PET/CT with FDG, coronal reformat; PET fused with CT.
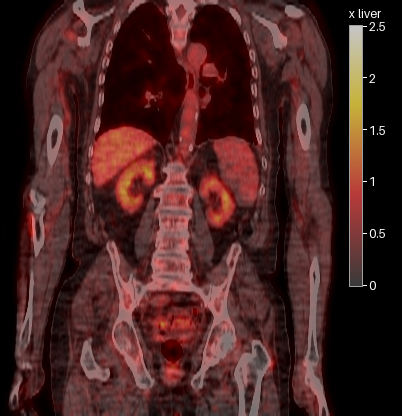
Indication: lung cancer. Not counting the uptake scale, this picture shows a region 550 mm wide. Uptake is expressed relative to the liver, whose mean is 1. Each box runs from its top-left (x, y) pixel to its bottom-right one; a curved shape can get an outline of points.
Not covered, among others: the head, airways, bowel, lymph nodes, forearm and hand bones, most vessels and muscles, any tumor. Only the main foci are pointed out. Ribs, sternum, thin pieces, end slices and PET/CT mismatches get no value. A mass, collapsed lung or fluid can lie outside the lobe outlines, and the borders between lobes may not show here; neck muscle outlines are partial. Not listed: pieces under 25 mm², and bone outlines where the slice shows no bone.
The plane lies in the back part of the trunk.
| Structure | Location | Uptake |
|---|---|---|
| left kidney | (199, 175) to (234, 227) | mean uptake 1.0 times the liver's |
| right kidney | (115, 160) to (154, 212) | mean uptake 1.2 times the liver's |
| liver | (92, 128) to (155, 187) | here 1.0 times the whole liver's mean |
| left lower lobe | (196, 88) to (256, 143) and (191, 38) to (195, 40) and (200, 91) to (204, 93) | mean uptake 0.2 times the liver's |
| right lower lobe | (96, 53) to (185, 143) | mean uptake 0.3 times the liver's |
| left upper lobe | (191, 6) to (249, 96) | mean uptake 0.2 times the liver's |
| right upper lobe | (105, 3) to (172, 90) | mean uptake 0.2 times the liver's |
| spleen | (214, 138) to (258, 205) | mean uptake 0.7 times the liver's |
| aorta | (180, 94) to (198, 155) and (188, 44) to (207, 68) | mean uptake 0.7 times the liver's |
| pulmonary artery | (204, 66) to (215, 77) | mean uptake 0.7 times the liver's |
| left gluteus medius | (235, 253) to (270, 337) | mean uptake 0.3 times the liver's |
| right gluteus medius | (74, 250) to (109, 331) | mean uptake 0.3 times the liver's |
| left gluteus minimus | outline (230, 297) (234, 297) (234, 306) (238, 318) (246, 328) (248, 337) (241, 337) (236, 331) (228, 309) | - |
| right gluteus minimus | (109, 297) to (117, 327) | - |
| left psoas | (193, 197) to (212, 262) | mean uptake 0.2 times the liver's |
| left iliacus | (213, 263) to (224, 281) | - |
| right psoas | (135, 194) to (154, 255) | mean uptake 0.2 times the liver's |
| right iliacus | (122, 260) to (128, 274) | - |
| left ilium, acetabulum and ischium | outline (233, 244) (240, 244) (240, 252) (226, 297) (226, 312) (234, 328) (235, 340) (228, 347) (226, 356) (223, 359) (219, 359) (214, 365) (208, 366) (203, 375) (201, 387) (194, 390) (191, 387) (191, 378) (194, 372) (200, 371) (205, 344) (214, 318) (210, 307) (206, 306) (206, 303) (211, 296) (212, 288) (219, 288) (227, 277) (227, 256) | mean uptake 0.4 times the liver's |
| right ilium, acetabulum and ischium | outline (108, 241) (113, 241) (119, 256) (121, 281) (128, 282) (130, 275) (132, 278) (135, 306) (130, 313) (130, 318) (141, 350) (144, 368) (149, 377) (153, 378) (152, 387) (138, 387) (130, 366) (125, 357) (122, 356) (122, 353) (114, 346) (114, 341) (112, 340) (114, 322) (117, 321) (120, 312) (120, 297) (114, 281) (110, 256) (106, 249) | mean uptake 0.4 times the liver's |
| sacrum | (147, 275) to (210, 302) and (133, 278) to (145, 302) | mean uptake 0.6 times the liver's |
| left femur | (234, 341) to (270, 415) and (222, 341) to (235, 356) | mean uptake 0.2 times the liver's |
| right femur | (81, 341) to (108, 381) | mean uptake 0.2 times the liver's |
| left humerus | (296, 103) to (309, 149) | mean uptake 0.2 times the liver's |
| right humerus | (47, 116) to (61, 165) and (31, 191) to (45, 205) | mean uptake 0.2 times the liver's |
| left scapula | outline (257, 16) (258, 19) (265, 19) (266, 22) (275, 22) (280, 33) (286, 38) (285, 46) (282, 49) (277, 49) (274, 46) (271, 31) (261, 21) (257, 21) and (285, 6) to (301, 18) | mean uptake 0.2 times the liver's |
| right scapula | outline (78, 0) (82, 0) (84, 12) (88, 13) (89, 16) (101, 16) (102, 13) (109, 13) (109, 15) (104, 15) (103, 18) (95, 21) (92, 25) (88, 46) (79, 46) (78, 43) (78, 38) (85, 38) (87, 33) (86, 25) (81, 16) (73, 12) (74, 3) (77, 3) | mean uptake 0.3 times the liver's |
| vertebrae (parts of 10 levels) | (166, 0) to (180, 5) and (182, 0) to (201, 8) and (170, 6) to (190, 27) and (171, 28) to (187, 43) and (175, 44) to (183, 49) and (168, 163) to (182, 168) and (163, 169) to (188, 187) and (158, 188) to (191, 212) and (158, 213) to (189, 234) and (153, 235) to (188, 255) and (152, 256) to (190, 274) | mean uptake 0.6 times the liver's |
| right ribs | (128, 0) to (145, 12) and (166, 6) to (169, 15) and (114, 22) to (119, 33) and (106, 41) to (111, 52) and (102, 59) to (108, 68) and (99, 75) to (103, 83) and (98, 94) to (103, 105) and (95, 119) to (99, 133) and (89, 144) to (91, 155) and (86, 172) to (89, 184) and (89, 203) to (93, 212) | - |
| left ribs | (203, 0) to (216, 2) and (231, 9) to (240, 24) and (191, 13) to (194, 18) and (244, 31) to (249, 43) and (249, 50) to (254, 62) and (252, 69) to (256, 77) and (252, 84) to (256, 96) and (254, 106) to (258, 118) and (256, 128) to (261, 143) and (262, 156) to (266, 168) and (260, 185) to (264, 196) | - |